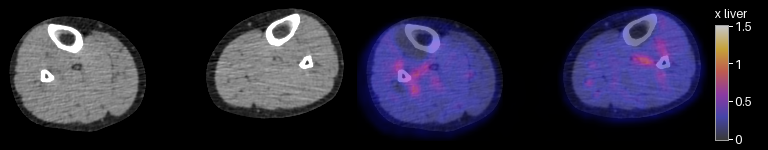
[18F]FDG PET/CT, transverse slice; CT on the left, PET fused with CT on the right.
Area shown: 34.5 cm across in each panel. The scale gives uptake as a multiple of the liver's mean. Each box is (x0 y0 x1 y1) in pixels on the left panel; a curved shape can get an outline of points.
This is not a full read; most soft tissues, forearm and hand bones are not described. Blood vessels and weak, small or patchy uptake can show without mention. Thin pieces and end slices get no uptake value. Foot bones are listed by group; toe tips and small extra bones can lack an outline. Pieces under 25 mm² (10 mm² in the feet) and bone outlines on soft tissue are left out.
Lower legs.
Left fibula: (300 56 312 68). The right fibula is at (41 70 53 82). Left tibia, (266 14 299 46), about 0.1 x liver. The right tibia is at (48 24 82 52), about 0.2 x liver.